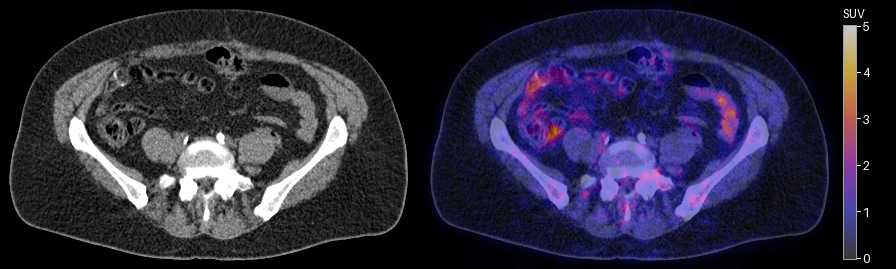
PET/CT with FDG, axial slice; left: CT; right: fused PET/CT.
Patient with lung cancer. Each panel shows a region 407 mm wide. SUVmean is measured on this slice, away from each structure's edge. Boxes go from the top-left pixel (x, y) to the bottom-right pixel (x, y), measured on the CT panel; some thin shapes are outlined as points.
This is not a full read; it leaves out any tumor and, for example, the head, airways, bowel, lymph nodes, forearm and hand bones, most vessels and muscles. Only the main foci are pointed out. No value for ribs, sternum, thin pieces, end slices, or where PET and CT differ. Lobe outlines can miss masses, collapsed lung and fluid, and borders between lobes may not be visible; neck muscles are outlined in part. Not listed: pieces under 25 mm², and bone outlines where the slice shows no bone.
Lower abdomen, at the iliac crests.
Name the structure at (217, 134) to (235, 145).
Left iliac artery.
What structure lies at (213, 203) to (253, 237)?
Left deep back muscles, SUVmean 0.9.
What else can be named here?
Vertebrae (parts of two levels): (190, 143) to (219, 151) and outline (188, 167) (219, 169) (219, 177) (224, 186) (219, 185) (216, 188) (216, 183) (220, 180) (218, 176) (193, 177) (196, 186) (191, 186) (182, 199) (179, 181) (187, 176) and (159, 175) to (175, 186) and (185, 187) to (195, 199) and (216, 187) to (226, 197)
Left psoas: (237, 130) to (273, 165); SUVmean 0.9
Left ilium: outline (334, 115) (340, 115) (346, 124) (344, 143) (287, 190) (278, 210) (269, 219) (264, 220) (254, 213) (268, 186) (301, 169) (317, 153); SUVmean 1.3
Right iliac vein: (174, 141) to (184, 151)
Left gluteus medius: (284, 150) to (341, 206); SUVmean 0.8
Right gluteus medius: outline (79, 154) (93, 158) (106, 170) (124, 190) (124, 197) (117, 199) (99, 185) (77, 162); SUVmean 0.8
Left iliacus: (277, 158) to (303, 179)
Right iliacus: (108, 155) to (141, 179)
Right iliac artery: (174, 132) to (187, 143)
Right ilium: outline (73, 117) (82, 121) (87, 136) (103, 157) (122, 174) (143, 184) (146, 205) (137, 208) (123, 187) (92, 154) (73, 145) (68, 131); SUVmean 1.2
Right deep back muscles: (148, 194) to (201, 236); SUVmean 0.8
Right psoas: (142, 129) to (175, 162); SUVmean 0.8